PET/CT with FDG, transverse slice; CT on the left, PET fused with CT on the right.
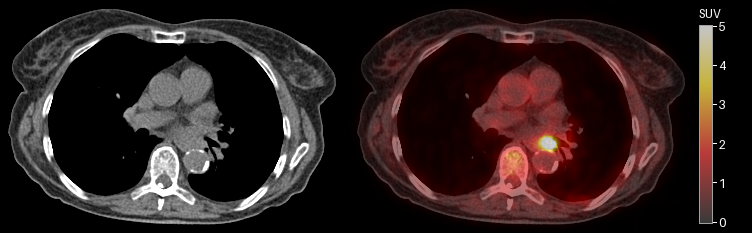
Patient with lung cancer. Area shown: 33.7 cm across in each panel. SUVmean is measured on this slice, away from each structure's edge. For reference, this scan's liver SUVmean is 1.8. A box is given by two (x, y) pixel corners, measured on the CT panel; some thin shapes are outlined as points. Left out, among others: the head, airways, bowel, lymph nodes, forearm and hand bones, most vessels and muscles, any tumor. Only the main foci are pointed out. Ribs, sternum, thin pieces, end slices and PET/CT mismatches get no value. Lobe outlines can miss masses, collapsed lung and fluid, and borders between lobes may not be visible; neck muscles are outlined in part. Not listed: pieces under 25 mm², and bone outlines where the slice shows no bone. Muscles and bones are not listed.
The slice passes through the chest.
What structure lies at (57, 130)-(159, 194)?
Right lower lobe, SUVmean 0.4, well below the liver.
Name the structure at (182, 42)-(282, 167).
Left upper lobe, SUVmean 0.3, well below the liver.
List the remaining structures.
Left lower lobe: (188, 145)-(273, 201); SUVmean 0.6, well below the liver
Aorta: (149, 73)-(179, 104) and (183, 148)-(207, 174); SUVmean 1.2, below the liver
Pulmonary artery: (182, 68)-(210, 103) and (128, 110)-(170, 129); SUVmean 1.0, below the liver
Right upper lobe: (49, 35)-(182, 158); SUVmean 0.3, well below the liver
A focus of increased uptake lies in the chest, left of the midline, next to the aorta, at (188, 135)-(209, 149); peak above SUV 5, the top of the scale.